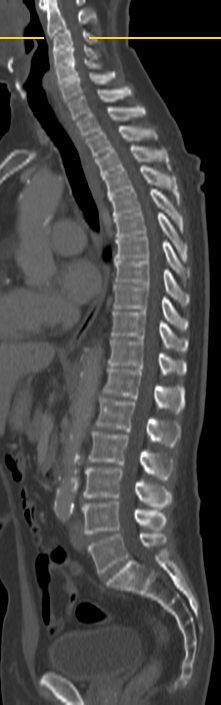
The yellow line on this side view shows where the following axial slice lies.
Level: C3.
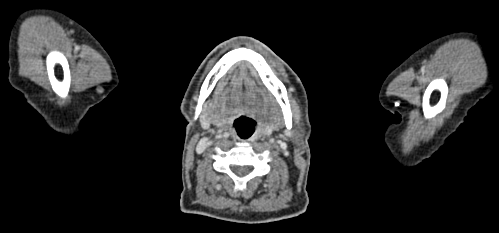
CT, axial slice, soft-tissue window.
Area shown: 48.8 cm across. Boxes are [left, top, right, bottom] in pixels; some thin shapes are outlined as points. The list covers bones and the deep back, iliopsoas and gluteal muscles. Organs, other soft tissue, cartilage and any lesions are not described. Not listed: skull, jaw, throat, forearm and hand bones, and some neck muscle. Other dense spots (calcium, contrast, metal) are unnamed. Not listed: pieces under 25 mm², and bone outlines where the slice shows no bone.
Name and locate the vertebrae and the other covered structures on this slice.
Anatomy:
- C3: [213, 147, 270, 189]
- Left humerus: [423, 77, 447, 118]
- Right humerus: [47, 50, 70, 97]